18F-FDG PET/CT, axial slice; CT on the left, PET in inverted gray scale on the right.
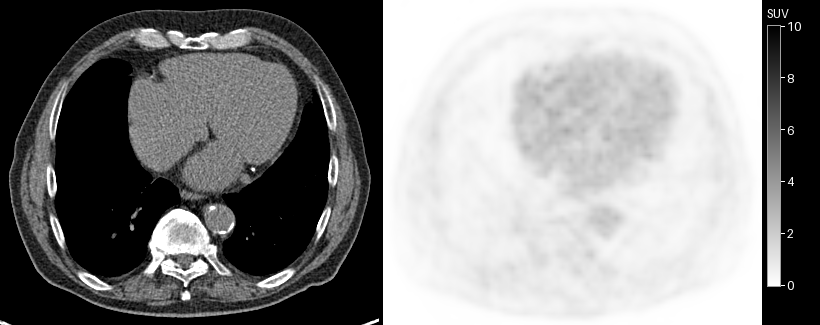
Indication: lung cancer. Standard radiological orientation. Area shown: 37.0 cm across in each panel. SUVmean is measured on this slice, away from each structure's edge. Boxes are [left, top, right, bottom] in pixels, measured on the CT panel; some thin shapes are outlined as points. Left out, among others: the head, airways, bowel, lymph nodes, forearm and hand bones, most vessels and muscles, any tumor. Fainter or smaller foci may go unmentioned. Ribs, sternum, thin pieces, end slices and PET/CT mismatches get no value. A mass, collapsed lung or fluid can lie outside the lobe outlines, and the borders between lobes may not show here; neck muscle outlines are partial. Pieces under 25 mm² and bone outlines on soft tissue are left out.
Thoracic level.
Outlined structures:
Left lower lobe: [223, 151, 328, 275]; SUVmean 0.5
Right lower lobe: [55, 140, 179, 276]; SUVmean 0.6
Right middle lobe: [56, 60, 131, 150]; SUVmean 0.4
Left upper lobe: [286, 94, 328, 153]; SUVmean 0.5
Myocardium: outline 264,63 277,63 288,69 297,86 297,110 288,135 276,153 259,164 247,164 244,157 254,153 270,138 286,112 289,86 283,74 266,71 250,81 220,122 219,138 212,132 209,117 213,106 236,80; SUVmean 1.7
Left atrium: [187, 143, 239, 184]; SUVmean 2.0
Right atrium: [130, 77, 203, 164]; SUVmean 2.2
Left ventricle: [220, 72, 288, 158]; SUVmean 2.2
Right ventricle: [164, 54, 265, 119]; SUVmean 2.2
Aorta: [203, 203, 234, 233]; SUVmean 2.0
Inferior vena cava: [144, 159, 175, 170]
Left deep back muscles: [192, 279, 246, 298]; SUVmean 0.8
Right deep back muscles: [126, 277, 179, 299]; SUVmean 0.8
Vertebrae (parts of three levels): outline 173,209 183,209 197,217 200,224 205,228 205,235 201,226 195,221 190,221 188,216 183,221 180,221 182,213 175,213 170,216 168,221 160,226 159,232 158,223 and outline 158,234 165,239 165,245 169,250 183,245 202,248 204,236 208,236 206,242 208,247 205,253 200,252 197,255 189,252 169,253 156,244 155,237 and [163, 259, 177, 265] and [192, 259, 205, 265] and [161, 265, 206, 285] and [183, 291, 189, 299]
Right ribs: outline 64,83 66,85 65,93 58,111 54,135 50,135 50,116 56,97 and [47, 165, 55, 195] and [50, 214, 62, 245] and [144, 252, 162, 275] and [78, 271, 109, 289]
Left ribs: [317, 79, 336, 127] and [329, 156, 337, 184] and [318, 206, 329, 238] and [207, 248, 231, 275] and [258, 268, 294, 285]